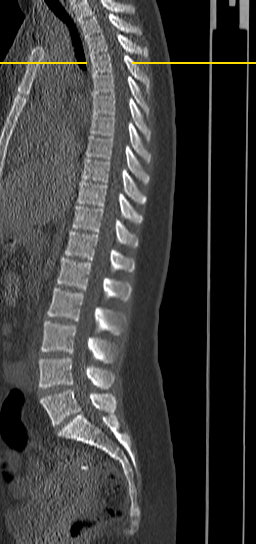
Sagittal CT along the spine; the yellow line, broken over the vertebra, marks the level of the next picture.
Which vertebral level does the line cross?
Level: T4.
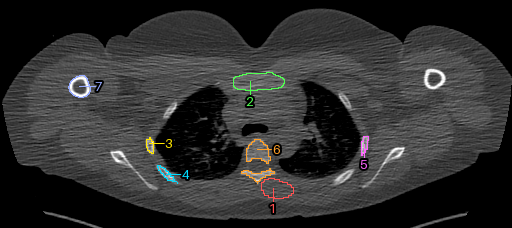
CT, axial slice, bone window.
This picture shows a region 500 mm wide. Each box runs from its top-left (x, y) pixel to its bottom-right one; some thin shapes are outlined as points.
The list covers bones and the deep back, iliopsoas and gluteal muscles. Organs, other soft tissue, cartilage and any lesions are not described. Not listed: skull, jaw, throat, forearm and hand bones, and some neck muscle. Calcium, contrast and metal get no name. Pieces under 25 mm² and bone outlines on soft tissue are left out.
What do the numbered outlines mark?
1: left paraspinal muscles
2: sternum
3: right rib 3
4: right rib 4
5: left rib 3
6: T4
7: right humerus
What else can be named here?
Left rib 2: (338, 93) to (350, 109)
Left rib 4: (332, 170) to (353, 184)
Right rib 2: (163, 102) to (176, 118)
Left humerus: (423, 68) to (446, 89)
Left scapula: outline (396, 146) (404, 148) (401, 156) (387, 162) (375, 178) (368, 185) (363, 186) (376, 173) (388, 152)
Right scapula: outline (116, 149) (120, 149) (142, 177) (156, 188) (147, 186) (129, 167) (115, 162) (110, 152)
Right paraspinal muscles: (223, 178) to (254, 198)